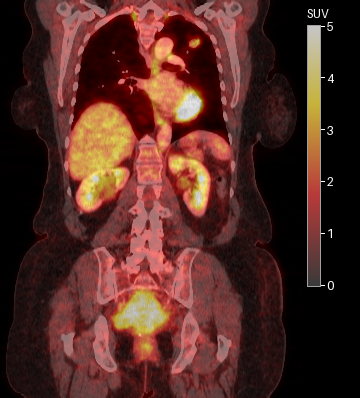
FDG PET/CT, coronal slice; fused image.
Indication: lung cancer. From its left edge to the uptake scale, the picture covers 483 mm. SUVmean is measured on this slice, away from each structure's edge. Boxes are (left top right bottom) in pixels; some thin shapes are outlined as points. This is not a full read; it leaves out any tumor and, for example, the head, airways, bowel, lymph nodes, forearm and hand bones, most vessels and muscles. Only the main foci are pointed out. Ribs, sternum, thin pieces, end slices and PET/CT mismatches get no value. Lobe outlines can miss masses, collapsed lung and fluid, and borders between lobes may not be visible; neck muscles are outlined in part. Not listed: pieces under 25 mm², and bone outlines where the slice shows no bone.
The plane lies in the middle of the trunk.
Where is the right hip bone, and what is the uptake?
At (93 315 116 371); SUVmean 1.0.
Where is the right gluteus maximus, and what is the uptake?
At (51 289 69 335) and (54 349 69 384); SUVmean 0.8.
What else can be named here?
Right adrenal gland: (128 152 131 159)
Right psoas: (119 175 135 206); SUVmean 1.2
Vertebrae (parts of 11 levels): (141 0 161 10) and (131 6 145 18) and (153 9 168 20) and (152 23 158 25) and (139 24 156 40) and (141 41 151 48) and (140 137 152 142) and (136 145 160 162) and (136 165 161 183) and (152 184 160 196) and (136 186 144 196) and (128 199 146 230) and (150 201 168 230) and (131 220 162 251) and (130 238 162 262); SUVmean 1.7
Right femur: (61 332 72 356)
Left hip bone: (171 248 198 373); SUVmean 1.3
Aorta: (155 38 172 59) and (157 124 170 149); SUVmean 2.3
Right humerus: (56 0 72 18); SUVmean 0.6
Left clavicle: (194 2 211 14)
Left lower lobe: (171 99 228 142); SUVmean 0.6
Left ventricle: (181 99 184 106)
Right kidney: (75 169 128 211); SUVmean 3.3
Left atrium: (146 77 184 110); SUVmean 2.5
Left scapula: outline 208,8 214,11 221,8 227,17 234,19 234,46 239,69 237,100 234,106 230,104 234,95 235,84 229,51 218,21 214,16 211,20 207,20 204,16 204,9; SUVmean 0.9
Right ribs: outline 125,8 130,9 130,12 122,12 121,14 117,14 116,16 109,18 107,22 94,29 95,24 99,21 107,19 108,17 115,15 and (134 21 137 27) and (83 34 88 42) and (77 47 82 55) and (75 64 79 74) and (73 83 77 91) and (72 98 74 106) and (68 115 72 125) and (65 137 67 147) and (64 161 67 172) and (67 188 70 194)
Liver: (68 103 135 179); SUVmean 2.9
Sacrum: (150 261 178 296) and (112 261 138 296) and (127 274 156 288); SUVmean 1.5
Spleen: (180 131 229 160); SUVmean 1.9
Left humerus: (224 0 240 18); SUVmean 0.6
Right deep back muscles: (131 0 144 5)
Pancreas: (188 152 203 160)
Urinary bladder: (121 293 162 326); peak above SUV 5, the top of the scale
Right gluteus medius: (68 252 96 303); SUVmean 0.9
Right clavicle: outline 79,0 83,0 87,4 91,4 92,6 97,6 98,8 103,9 104,16 98,16 92,8 87,7 85,3 81,3; SUVmean 0.8
Left deep back muscles: (157 0 167 5)
Left kidney: (168 156 209 217); SUVmean 3.5
Right scapula: outline 74,9 79,9 82,13 86,9 92,9 94,16 89,22 85,20 80,22 75,30 61,83 62,104 59,104 57,90 64,37 62,19 69,17; SUVmean 0.9
Left gluteus medius: (194 253 236 329); SUVmean 0.8
Right lower lobe: (72 56 152 138); SUVmean 0.9
Left upper lobe: (155 15 220 104); SUVmean 0.7
Myocardium: (178 90 201 119); above SUV 5, the top of the scale
Right upper lobe: (79 15 139 78); SUVmean 0.6
Left psoas: (163 176 179 213); SUVmean 1.1
Left ribs: (168 11 175 16) and (197 23 206 29) and (158 23 162 31) and (211 36 215 44) and (216 49 219 57) and (218 64 221 72) and (220 81 224 89) and (221 98 225 104) and (223 113 226 121) and (228 133 231 144) and (232 161 233 172) and (230 188 233 196)
Pulmonary artery: (168 54 181 65); SUVmean 2.2
Left gluteus maximus: (222 312 238 337) and (219 374 229 386)
Left femur: (216 334 230 361); SUVmean 0.6
Stomach: (183 141 192 145)
Portal and splenic vein: (190 148 195 151)
Right ilium: (93 246 113 303); SUVmean 1.2
Increased uptake in or close to the left kidney lies at (195 191 201 204) and (198 175 204 185); brightest of these: peak above SUV 5, the top of the scale. On PET there is increased uptake at (86 193 91 198), (92 175 97 181) and (116 171 118 174), in or next to the right kidney (brightest of these: peak above SUV 5, the top of the scale).